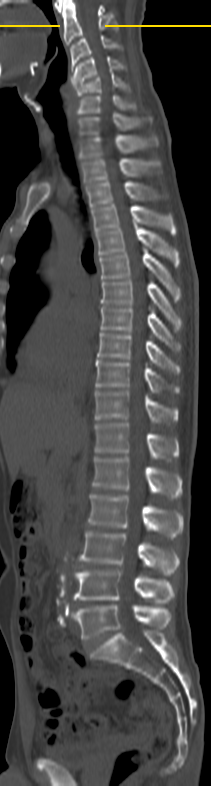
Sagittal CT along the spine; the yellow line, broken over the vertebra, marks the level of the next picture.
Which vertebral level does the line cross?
The slice is at C2.
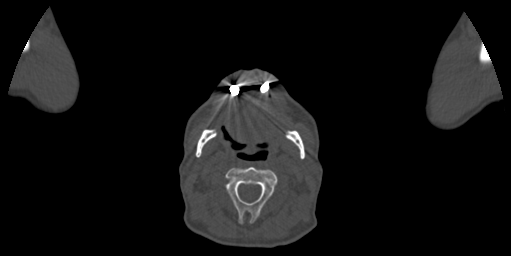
Transverse CT slice, bone window.
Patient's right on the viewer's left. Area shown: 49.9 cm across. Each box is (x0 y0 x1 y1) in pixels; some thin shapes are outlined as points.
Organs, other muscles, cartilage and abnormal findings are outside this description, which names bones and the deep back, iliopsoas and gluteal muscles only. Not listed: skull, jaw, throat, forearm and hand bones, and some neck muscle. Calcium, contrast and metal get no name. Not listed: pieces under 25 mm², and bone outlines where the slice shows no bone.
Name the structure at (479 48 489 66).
Left humerus.
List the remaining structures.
C2 vertebra: (225 168 276 222)